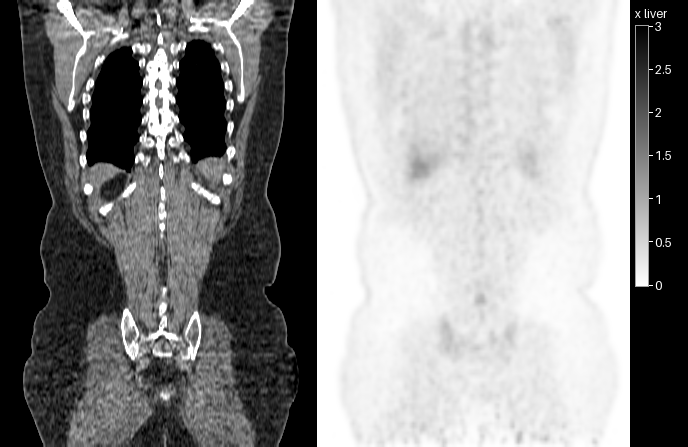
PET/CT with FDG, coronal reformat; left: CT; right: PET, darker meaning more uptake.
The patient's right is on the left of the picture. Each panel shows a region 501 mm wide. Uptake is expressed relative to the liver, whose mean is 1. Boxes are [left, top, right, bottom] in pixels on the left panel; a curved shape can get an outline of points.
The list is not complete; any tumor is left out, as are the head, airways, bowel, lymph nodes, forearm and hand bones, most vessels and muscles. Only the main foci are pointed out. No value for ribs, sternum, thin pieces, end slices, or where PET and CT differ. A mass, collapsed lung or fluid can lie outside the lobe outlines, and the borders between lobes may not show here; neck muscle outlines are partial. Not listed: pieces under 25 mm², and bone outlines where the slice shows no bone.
The plane lies in the back part of the trunk.
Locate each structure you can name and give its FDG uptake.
[{"structure": "liver", "location": "[89, 163, 117, 187]", "uptake": "here 1.0 times the whole liver's mean"}, {"structure": "left lower lobe", "location": "[177, 41, 226, 162]", "uptake": "mean uptake 0.3 times the liver's"}, {"structure": "right lower lobe", "location": "[86, 63, 142, 171]", "uptake": "mean uptake 0.5 times the liver's"}, {"structure": "right upper lobe", "location": "[100, 47, 133, 74]", "uptake": "mean uptake 0.3 times the liver's"}, {"structure": "spleen", "location": "[198, 156, 223, 183]"}, {"structure": "left deep back muscles", "location": "[164, 150, 213, 333] and [162, 3, 179, 49]", "uptake": "mean uptake 0.3 times the liver's"}, {"structure": "right deep back muscles", "location": "[109, 159, 159, 333] and [136, 13, 157, 49] and [147, 153, 151, 155]", "uptake": "mean uptake 0.3 times the liver's"}, {"structure": "left gluteus maximus", "location": "[180, 319, 248, 446]", "uptake": "mean uptake 0.3 times the liver's"}, {"structure": "right gluteus maximus", "location": "[70, 316, 148, 446]", "uptake": "mean uptake 0.3 times the liver's"}, {"structure": "left ilium", "location": "[185, 313, 200, 358]", "uptake": "mean uptake 0.6 times the liver's"}, {"structure": "right ilium", "location": "[121, 309, 138, 355]", "uptake": "mean uptake 0.6 times the liver's"}, {"structure": "sacrum and coccyx", "location": "outline 160,322 166,322 165,327 162,328 163,331 168,331 169,334 176,334 177,338 181,338 184,346 189,347 190,358 183,358 180,350 171,343 165,333 158,333 151,346 148,346 145,352 142,352 141,355 135,355 136,344 141,340 141,334 142,338 148,338 149,334 155,334 159,330 and [152, 344, 171, 355] and [161, 394, 168, 399]", "uptake": "mean uptake 0.5 times the liver's"}, {"structure": "left scapula", "location": "outline 241,0 253,0 253,2 249,3 245,12 242,12 239,18 233,21 231,25 232,33 238,41 242,56 244,96 240,102 237,97 240,93 241,63 235,41 232,40 223,24 215,24 214,21 203,21 202,24 195,24 191,19 220,19 221,22 226,22 227,19 231,18 237,6 240,5", "uptake": "mean uptake 0.3 times the liver's"}, {"structure": "right scapula", "location": "outline 60,0 67,0 73,15 84,31 97,31 98,28 110,28 111,31 114,31 115,28 121,28 121,33 92,33 91,37 85,41 83,55 77,59 77,65 75,66 72,108 68,108 68,106 73,87 73,69 77,53 83,46 84,41 80,31 73,27 63,12 59,12 57,3", "uptake": "mean uptake 0.3 times the liver's"}, {"structure": "vertebrae (parts of 14 levels)", "location": "[157, 16, 160, 24] and [158, 34, 162, 43] and [143, 44, 150, 52] and [171, 44, 176, 55] and [153, 50, 167, 62] and [147, 59, 171, 77] and [149, 75, 157, 90] and [159, 75, 168, 93] and [150, 91, 156, 112] and [161, 91, 169, 115] and [148, 113, 173, 137] and [142, 138, 164, 158] and [169, 138, 178, 146] and [141, 156, 149, 165] and [174, 156, 179, 162] and [159, 166, 162, 177] and [161, 188, 164, 199] and [158, 203, 165, 218] and [160, 222, 163, 230] and [163, 288, 165, 293] and [160, 303, 165, 315]", "uptake": "mean uptake 0.5 times the liver's"}, {"structure": "right ribs", "location": "[115, 34, 127, 40] and [133, 44, 141, 52] and [95, 56, 102, 68] and [139, 59, 145, 68] and [143, 75, 147, 87] and [86, 78, 93, 93] and [83, 94, 89, 105] and [144, 94, 147, 105] and [83, 109, 88, 121] and [141, 113, 149, 124] and [80, 131, 85, 143] and [140, 134, 146, 143] and [135, 153, 142, 162] and [80, 156, 85, 168] and [125, 181, 135, 196] and [84, 184, 91, 196] and [100, 203, 109, 215]"}, {"structure": "left ribs", "location": "[189, 25, 207, 30] and [178, 44, 184, 49] and [214, 44, 223, 52] and [173, 63, 178, 68] and [221, 63, 228, 74] and [170, 75, 174, 87] and [225, 81, 231, 93] and [169, 94, 173, 102] and [227, 100, 233, 112] and [172, 113, 178, 121] and [228, 122, 233, 137] and [175, 131, 182, 140] and [227, 147, 234, 162] and [180, 153, 188, 162] and [224, 175, 231, 183] and outline 192,181 194,184 199,184 199,187 203,188 204,191 209,191 210,194 216,194 219,200 217,205 215,202 211,202 210,199 207,199 206,196 203,196 202,193 197,193 192,187"}]